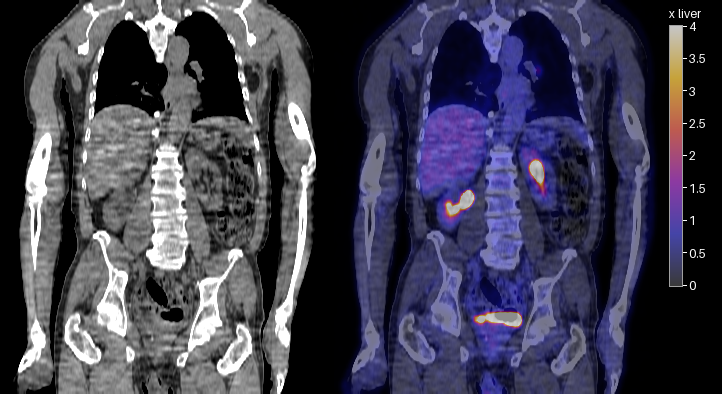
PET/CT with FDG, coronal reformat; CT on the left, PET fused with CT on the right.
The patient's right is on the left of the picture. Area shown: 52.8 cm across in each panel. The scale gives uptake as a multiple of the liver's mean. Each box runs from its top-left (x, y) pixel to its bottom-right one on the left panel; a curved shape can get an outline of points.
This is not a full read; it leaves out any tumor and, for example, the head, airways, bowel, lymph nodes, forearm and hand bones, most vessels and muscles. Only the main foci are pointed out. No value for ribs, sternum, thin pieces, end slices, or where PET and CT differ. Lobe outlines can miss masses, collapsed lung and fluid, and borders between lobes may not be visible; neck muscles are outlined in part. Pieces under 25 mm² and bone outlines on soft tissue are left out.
The plane lies in the middle of the trunk.
Outlined structures:
- Right adrenal gland: (146, 153) to (150, 165)
- Left kidney: (197, 163) to (221, 209) and (186, 150) to (207, 171); mean uptake 1.3 times the liver's
- Right kidney: (104, 188) to (130, 230)
- Liver: (87, 103) to (151, 199); here 1.0 times the whole liver's mean
- Left lower lobe: outline (198, 81) (203, 84) (204, 90) (207, 91) (208, 96) (214, 103) (241, 106) (244, 109) (245, 121) (244, 118) (238, 118) (237, 115) (208, 115) (207, 118) (198, 118) (197, 121) (191, 121) (192, 113) (204, 113) (206, 108) (202, 91) (198, 87) and (175, 25) to (185, 33) and (188, 56) to (195, 58)
- Right lower lobe: (95, 50) to (166, 115); mean uptake 0.4 times the liver's
- Right middle lobe: (97, 78) to (108, 90)
- Left upper lobe: (181, 13) to (243, 108); mean uptake 0.2 times the liver's
- Right upper lobe: (98, 22) to (151, 77); mean uptake 0.2 times the liver's
- Spleen: outline (202, 119) (237, 119) (238, 122) (242, 122) (248, 128) (250, 143) (246, 146) (242, 140) (236, 137) (235, 133) (227, 130) (226, 127) (218, 127) (217, 124) (199, 124) and (213, 138) to (218, 143); mean uptake 0.6 times the liver's
- Stomach: (191, 128) to (207, 143)
- Left atrium: (175, 88) to (181, 90)
- Aorta: (168, 100) to (190, 140) and (168, 34) to (188, 68); mean uptake 0.8 times the liver's
- Left iliac vein: (192, 269) to (195, 274)
- Pulmonary artery: (192, 63) to (201, 74)
- Left deep back muscles: (164, 0) to (180, 15); mean uptake 0.4 times the liver's
- Right deep back muscles: (139, 3) to (156, 21); mean uptake 0.5 times the liver's
- Left gluteus medius: (226, 260) to (253, 321); mean uptake 0.3 times the liver's
- Right gluteus medius: (67, 241) to (100, 315); mean uptake 0.3 times the liver's
- Left gluteus minimus: (217, 288) to (229, 321)
- Right gluteus minimus: outline (103, 272) (105, 272) (107, 278) (104, 293) (93, 312) (89, 312)
- Left psoas: (184, 178) to (208, 259); mean uptake 0.2 times the liver's
- Left iliopsoas: (205, 256) to (226, 274); mean uptake 0.3 times the liver's
- Right iliopsoas: (108, 178) to (151, 268); mean uptake 0.3 times the liver's
- Left ilium, acetabulum and ischium: outline (231, 250) (241, 250) (242, 255) (238, 256) (226, 277) (218, 285) (216, 305) (220, 324) (217, 325) (209, 340) (205, 340) (204, 343) (196, 343) (192, 347) (190, 352) (187, 353) (184, 365) (177, 365) (177, 353) (188, 352) (191, 328) (199, 312) (200, 281) (204, 281) (205, 278) (216, 278) (217, 275) (223, 275) (230, 265) (228, 256); mean uptake 0.4 times the liver's
- Right ilium and acetabulum: (93, 231) to (127, 337); mean uptake 0.5 times the liver's
- Right inferior pubic (ischiopubic) ramus and ischium: (126, 347) to (133, 362)
- Sacrum: (150, 253) to (183, 268); mean uptake 0.6 times the liver's
- Left femur: (218, 325) to (251, 374) and (204, 325) to (218, 334); mean uptake 0.2 times the liver's
- Right femur: (65, 316) to (99, 365) and (97, 310) to (115, 324); mean uptake 0.3 times the liver's
- Left humerus: outline (290, 103) (295, 103) (300, 109) (308, 131) (310, 146) (314, 153) (314, 168) (311, 174) (302, 174) (301, 171) (303, 166) (308, 165) (312, 150) (305, 140) (298, 140) (294, 133) (288, 112); mean uptake 0.2 times the liver's
- Right humerus: (26, 131) to (50, 196); mean uptake 0.2 times the liver's
- Left scapula: outline (206, 0) (208, 3) (217, 3) (218, 6) (241, 6) (243, 0) (251, 0) (249, 5) (246, 5) (243, 9) (243, 15) (249, 33) (253, 34) (254, 43) (251, 46) (248, 43) (246, 25) (237, 12) (232, 12) (231, 8) (216, 8) (215, 5) (206, 5)
- Right scapula: outline (89, 3) (91, 3) (96, 13) (99, 13) (100, 9) (105, 9) (106, 6) (119, 6) (120, 3) (122, 5) (119, 8) (109, 8) (108, 12) (101, 12) (100, 15) (96, 16) (88, 28) (88, 49) (84, 55) (83, 52) (78, 52) (78, 47) (80, 44) (86, 43) (87, 28) (92, 21) (92, 16) (85, 12) (84, 8)
- Vertebrae (parts of 10 levels): (158, 3) to (161, 15) and (175, 9) to (179, 18) and (153, 16) to (169, 24) and (146, 22) to (169, 46) and (153, 47) to (165, 58) and (162, 144) to (172, 149) and (153, 150) to (180, 168) and (151, 172) to (183, 193) and (151, 194) to (185, 215) and (153, 216) to (186, 237) and (150, 238) to (187, 259); mean uptake 0.7 times the liver's
- Right ribs: (125, 13) to (132, 18) and (137, 22) to (146, 30) and (98, 47) to (102, 62) and (93, 72) to (97, 83) and (90, 91) to (94, 102) and (89, 109) to (93, 118) and (85, 128) to (89, 140) and (83, 150) to (86, 162) and (82, 178) to (85, 190)
- Left ribs: (197, 6) to (216, 18) and (186, 9) to (190, 15) and (171, 22) to (176, 33) and (228, 34) to (234, 46) and (235, 56) to (240, 65) and (238, 72) to (243, 83) and (243, 88) to (248, 99) and (246, 109) to (251, 121) and (254, 134) to (258, 149) and (258, 163) to (260, 174)
On PET there is increased uptake at (194, 159) to (209, 190), in or next to the left kidney (peak above 4 times the liver's mean, the top of the scale). On PET there is increased uptake at (111, 191) to (140, 218), in or next to the right kidney (peak above 4 times the liver's mean, the top of the scale).
There is increased uptake at (140, 313) to (187, 327) (peak above 4 times the liver's mean, the top of the scale).